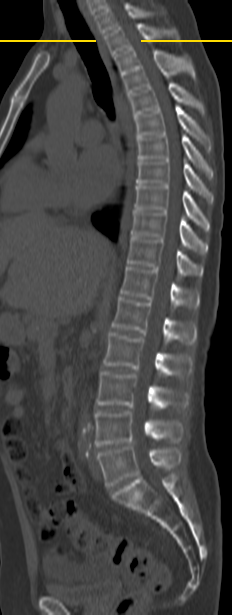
The yellow line on this side view shows where the following axial slice lies.
The line runs through the body of T2.
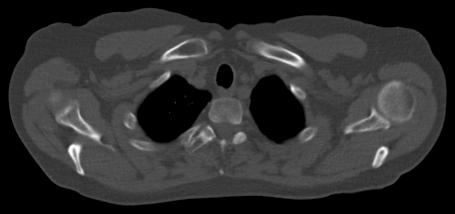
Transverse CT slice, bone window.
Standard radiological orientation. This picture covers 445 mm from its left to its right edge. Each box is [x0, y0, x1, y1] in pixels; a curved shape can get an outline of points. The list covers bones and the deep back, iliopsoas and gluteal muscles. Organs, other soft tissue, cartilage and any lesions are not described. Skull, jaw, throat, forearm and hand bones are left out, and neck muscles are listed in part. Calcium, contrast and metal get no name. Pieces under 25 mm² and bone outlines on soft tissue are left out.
Anatomy:
T2 vertebra: [209, 98, 242, 123] and [218, 135, 245, 151]
Part of T3: [186, 126, 214, 152] and [235, 132, 244, 137]
Left 1st rib: [291, 84, 305, 100]
Left 2nd rib: [298, 127, 316, 142]
Right 1st rib: [149, 72, 170, 88]
Right 2nd rib: [124, 113, 136, 128]
Right 3rd rib: [131, 140, 156, 149] and [183, 124, 202, 143]
Left clavicle: [253, 42, 306, 69]
Right clavicle: [158, 39, 206, 62]
Left humerus: [374, 79, 416, 124]
Right humerus: [47, 90, 66, 110]
Left scapula: [344, 104, 391, 133] and [372, 146, 389, 166]
Right scapula: outline 68,99 75,100 81,116 101,132 98,143 88,141 82,147 82,174 76,170 67,152 76,133 55,118 55,110
Left deep back muscles: [228, 146, 262, 172]
Right deep back muscles: [183, 144, 217, 172]